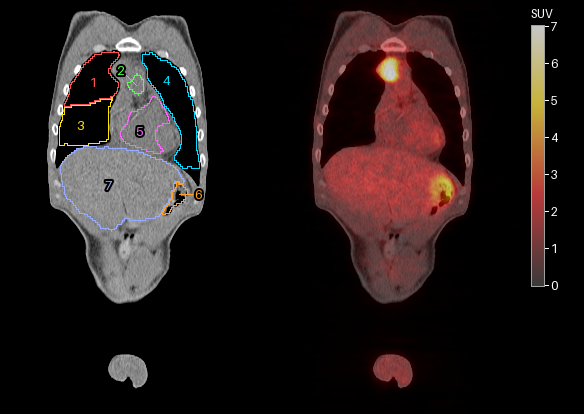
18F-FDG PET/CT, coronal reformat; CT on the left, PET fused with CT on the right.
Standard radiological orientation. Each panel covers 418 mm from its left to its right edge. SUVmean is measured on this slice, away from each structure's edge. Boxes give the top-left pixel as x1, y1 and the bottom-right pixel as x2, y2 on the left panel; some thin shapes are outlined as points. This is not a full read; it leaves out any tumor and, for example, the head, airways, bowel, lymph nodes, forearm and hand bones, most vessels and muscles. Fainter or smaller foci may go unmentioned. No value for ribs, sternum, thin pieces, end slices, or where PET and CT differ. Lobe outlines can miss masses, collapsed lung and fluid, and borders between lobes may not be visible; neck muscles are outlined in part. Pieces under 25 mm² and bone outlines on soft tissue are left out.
The plane lies in the front part of the trunk.
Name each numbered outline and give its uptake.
1: right upper lobe, SUVmean about 0.4
2: aorta, SUVmean about 1.7
3: right middle lobe, SUVmean about 0.3
4: left upper lobe, SUVmean about 0.4
5: right ventricle, SUVmean about 1.6
6: stomach
7: liver, SUVmean about 2.0
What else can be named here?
Left lower lobe: x1=185 y1=167 x2=199 y2=183
Right lower lobe: x1=56 y1=144 x2=77 y2=164
Myocardium: x1=156 y1=124 x2=180 y2=149
Right atrium: x1=109 y1=92 x2=130 y2=132; SUVmean about 1.5
Left ventricle: x1=164 y1=133 x2=174 y2=145
Sternum: x1=116 y1=37 x2=140 y2=50
Right ribs: x1=75 y1=66 x2=79 y2=72 and x1=64 y1=84 x2=68 y2=95 and x1=57 y1=105 x2=63 y2=115 and x1=52 y1=126 x2=56 y2=134 and x1=50 y1=150 x2=55 y2=160
Left ribs: x1=179 y1=67 x2=185 y2=76 and x1=189 y1=86 x2=193 y2=96 and x1=195 y1=109 x2=199 y2=117 and x1=197 y1=131 x2=202 y2=139 and x1=200 y1=154 x2=204 y2=164
Focal uptake in the chest, near the midline, next to the right upper lobe and the aorta, at x1=111 y1=56 x2=135 y2=81: peak over SUV 7, where the scale ends.